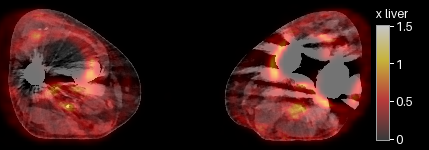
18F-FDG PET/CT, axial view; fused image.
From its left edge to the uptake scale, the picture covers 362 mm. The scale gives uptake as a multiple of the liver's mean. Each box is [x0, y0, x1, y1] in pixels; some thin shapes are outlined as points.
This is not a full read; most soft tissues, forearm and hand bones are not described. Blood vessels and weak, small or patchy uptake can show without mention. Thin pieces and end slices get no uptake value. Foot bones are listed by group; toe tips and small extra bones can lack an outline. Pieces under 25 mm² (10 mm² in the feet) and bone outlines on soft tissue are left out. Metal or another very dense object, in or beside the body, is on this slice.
At or near the knees.
[{"structure": "left femur", "location": "[269, 35, 360, 106] and [315, 47, 328, 56]", "uptake": "mean uptake 0.1 times the liver's outside the focus"}, {"structure": "right femur", "location": "[17, 54, 50, 92]"}]
A focus of increased uptake lies at the edge of the left femur, at [271, 54, 276, 76]; peak uptake 0.9 times the liver's mean. Blood vessels and other physiologic uptake can look like this, as can disease.